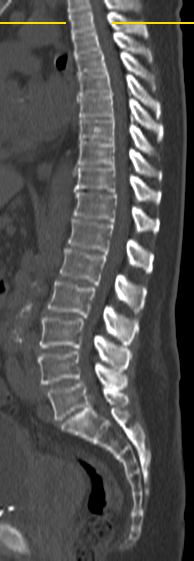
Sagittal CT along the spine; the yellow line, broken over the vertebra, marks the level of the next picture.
The line runs through the body of T3.
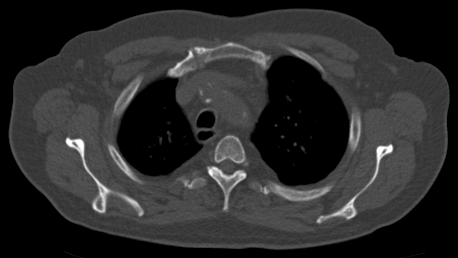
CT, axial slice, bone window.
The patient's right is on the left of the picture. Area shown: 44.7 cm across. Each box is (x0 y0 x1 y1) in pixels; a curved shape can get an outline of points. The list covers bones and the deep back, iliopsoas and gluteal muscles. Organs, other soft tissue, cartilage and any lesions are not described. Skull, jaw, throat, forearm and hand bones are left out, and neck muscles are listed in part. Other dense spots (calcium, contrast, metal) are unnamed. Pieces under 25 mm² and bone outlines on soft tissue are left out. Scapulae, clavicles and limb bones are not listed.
T3 vertebra at (214 135 244 164) and outline 211,168 216,168 225,175 237,171 245,174 244,179 239,180 228,192 225,210 225,195 217,181 209,176 208,169. The part of T4 is at (188 178 204 187) and (252 183 262 191). The left 2nd rib is at (287 47 324 74). Left 3rd rib at (348 112 360 152). Left 4th rib: (266 182 330 200). Right 1st rib at (167 60 186 75). The right 2nd rib is at outline 139,76 140,83 129,102 120,115 113,117 114,104 119,96. The right 3rd rib is at (108 144 143 183). Right 4th rib: (179 175 191 186). Sternum at (200 42 257 62). Left deep back muscles: (233 186 269 214). Right deep back muscles at (181 183 221 211).